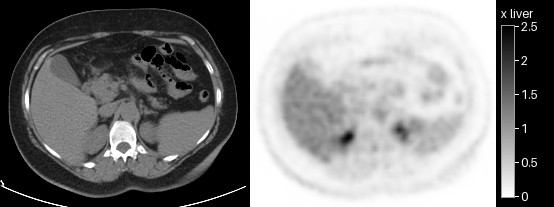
18F-FDG PET/CT, transverse slice; left: CT; right: PET, darker meaning more uptake.
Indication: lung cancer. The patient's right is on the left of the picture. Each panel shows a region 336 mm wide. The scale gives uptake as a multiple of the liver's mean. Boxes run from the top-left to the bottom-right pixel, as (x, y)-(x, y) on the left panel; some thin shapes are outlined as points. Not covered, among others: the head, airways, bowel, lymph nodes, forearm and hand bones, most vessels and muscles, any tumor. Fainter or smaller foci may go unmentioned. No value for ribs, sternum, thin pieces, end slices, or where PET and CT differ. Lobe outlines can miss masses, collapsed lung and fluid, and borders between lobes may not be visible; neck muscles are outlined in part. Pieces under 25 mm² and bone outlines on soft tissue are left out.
The slice passes through the abdomen.
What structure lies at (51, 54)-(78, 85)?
Gallbladder, about 0.6 x liver.
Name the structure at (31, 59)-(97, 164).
Liver, mean uptake on this slice 1.1 times the whole liver's mean.
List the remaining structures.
Left ribs: (206, 61)-(212, 72) and (217, 89)-(220, 102) and (198, 131)-(208, 143) and (139, 146)-(145, 153) and (164, 155)-(176, 161)
Right ribs: (25, 90)-(28, 107) and (44, 144)-(59, 157) and (83, 163)-(94, 167)
Left kidney: (140, 121)-(154, 142)
Right paraspinal muscles: (84, 159)-(122, 180); about 0.4 x liver
Right kidney: (84, 124)-(107, 153); about 1.9 x liver
Spleen: (156, 106)-(213, 154); about 0.7 x liver
Aorta: (120, 102)-(137, 120); about 0.9 x liver
IVC: (99, 102)-(115, 116); about 0.8 x liver
Left adrenal: (144, 108)-(154, 114)
Left paraspinal muscles: (129, 155)-(163, 176); about 0.3 x liver
Pancreas: (93, 74)-(117, 101) and (149, 97)-(165, 108); about 0.6 x liver
Vertebra: (110, 123)-(137, 160)
On PET there is increased uptake at (92, 133)-(101, 142), in or next to the right kidney (up to 2.4 x liver).